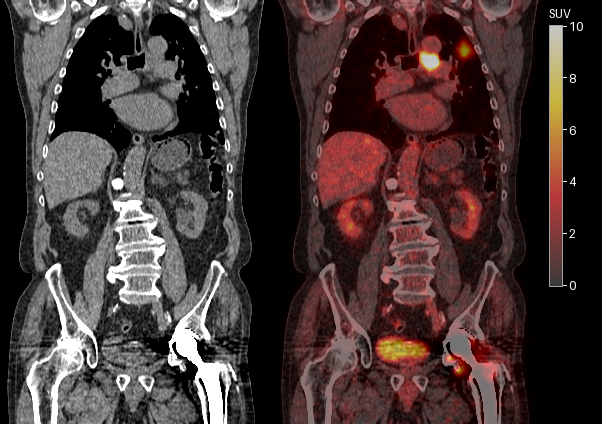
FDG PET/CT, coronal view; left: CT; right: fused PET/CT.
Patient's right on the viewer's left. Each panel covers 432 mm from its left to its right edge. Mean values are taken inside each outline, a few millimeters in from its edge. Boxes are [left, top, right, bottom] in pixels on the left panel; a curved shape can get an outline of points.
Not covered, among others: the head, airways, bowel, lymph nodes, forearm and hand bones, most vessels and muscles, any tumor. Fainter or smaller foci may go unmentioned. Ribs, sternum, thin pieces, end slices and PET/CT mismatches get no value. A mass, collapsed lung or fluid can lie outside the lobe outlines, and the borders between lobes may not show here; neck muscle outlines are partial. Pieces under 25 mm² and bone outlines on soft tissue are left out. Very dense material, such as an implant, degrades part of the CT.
The plane lies in the middle of the trunk.
On this slice:
- Left adrenal gland: [150, 169, 165, 185]; SUVmean 2.0
- Right adrenal gland: [93, 171, 103, 190]
- Urinary bladder: [104, 338, 152, 361]; peak SUV 8.2 in this picture
- Left kidney: [176, 189, 207, 237]; SUVmean 3.0
- Right kidney: [63, 199, 99, 235]; SUVmean 3.5
- Liver: [43, 131, 111, 209]; SUVmean 2.7
- Left lower lobe: [152, 107, 223, 142]; SUVmean 0.6
- Right lower lobe: [50, 109, 130, 151]; SUVmean 0.6
- Right middle lobe: [57, 90, 107, 112]; SUVmean 0.7
- Left upper lobe: [150, 15, 216, 113]; SUVmean 0.7 outside the focus
- Right upper lobe: [60, 15, 133, 97]; SUVmean 0.6
- Pancreas: [180, 178, 182, 181]
- Stomach: [151, 139, 187, 170]; SUVmean 1.4
- Left atrium: [119, 94, 169, 127]; SUVmean 2.2
- Aorta: [123, 144, 145, 187] and [148, 38, 166, 55]; SUVmean 2.3
- Left iliac artery: [166, 313, 169, 320]
- Left iliac vein: [152, 300, 166, 331]; SUVmean 2.2
- Pulmonary artery: [103, 73, 135, 97] and [155, 64, 173, 76]; SUVmean 2.0
- Left gluteus medius: [217, 278, 238, 333]; SUVmean 1.2
- Right gluteus medius: [19, 280, 48, 359]; SUVmean 1.1
- Left gluteus minimus: [207, 304, 216, 335]; SUVmean 0.7
- Right gluteus minimus: [36, 295, 59, 355]; SUVmean 0.7
- Left iliopsoas: outline 153,201 159,204 165,216 166,224 176,240 180,260 182,261 184,281 182,294 184,295 191,285 199,285 207,274 209,276 208,286 204,294 180,318 175,314 175,300 162,284 167,240 159,230 159,214 150,207; SUVmean 0.8
- Right iliopsoas: [63, 227, 113, 327] and [59, 388, 65, 400]; SUVmean 0.8
- Left hip bone: outline 211,261 217,261 223,271 213,294 210,296 203,319 203,325 209,337 208,339 199,340 189,339 188,337 181,339 174,351 178,363 169,365 167,361 169,357 169,341 181,317 191,310 205,294 210,282; SUVmean 0.9 away from the focus
- Left pubic bone: [138, 375, 154, 391]; SUVmean 0.9
- Right ilium and acetabulum: outline 54,263 59,263 60,265 60,288 67,303 82,322 88,326 94,338 97,353 97,361 94,367 90,367 87,363 85,352 81,354 74,348 57,346 57,340 62,335 62,325 59,308 45,275; SUVmean 0.9
- Right pubic bone: [115, 373, 128, 391]; SUVmean 0.9
- Sacrum: [124, 300, 129, 303]
- Left clavicle: [176, 0, 182, 1]
- Right clavicle: [84, 0, 95, 7]
- Left femur: [175, 334, 234, 423]; SUVmean 0.6
- Right femur: [26, 343, 82, 423]; SUVmean 0.6
- Left humerus: [205, 0, 238, 16]; SUVmean 0.5
- Right humerus: [29, 0, 65, 22]; SUVmean 0.6
- Left scapula: [189, 0, 196, 8] and [211, 15, 221, 22]
- Right scapula: [71, 2, 79, 10] and [50, 21, 56, 23]
- Vertebrae (parts of 7 levels): [126, 0, 145, 3] and [128, 4, 142, 14] and [122, 193, 130, 196] and [115, 201, 151, 220] and [115, 221, 156, 249] and [119, 248, 161, 269] and [108, 268, 160, 295]; SUVmean 1.5
- Right ribs: [90, 8, 105, 18] and [75, 28, 84, 37] and [66, 49, 72, 57] and [59, 68, 65, 76] and [54, 84, 60, 93] and [51, 101, 56, 112] and [49, 120, 53, 132] and [42, 144, 46, 157] and [37, 171, 41, 179] and [38, 195, 43, 205]
- Left ribs: [169, 8, 183, 16] and [189, 26, 198, 35] and [200, 45, 206, 53] and [207, 64, 213, 72] and [213, 83, 218, 89] and [216, 98, 222, 110] and [219, 116, 225, 127] and [225, 139, 229, 149] and [227, 163, 231, 172] and [228, 189, 231, 200]
On PET there is increased uptake at [193, 199, 200, 217], in or next to the left kidney (peak SUV 5.7 in this picture). Increased uptake in or close to the right kidney lies at [67, 214, 72, 217], [73, 201, 78, 205] and [73, 223, 79, 230]; highest among them: peak SUV 5.6 in this picture.
A focus of increased uptake lies in the chest, left of the midline, next to the pulmonary artery and the aorta, at [143, 51, 166, 72]; peak above SUV 10, the top of the scale. There is a focus of increased uptake at the edge of the left upper lobe (peak SUV 7.8 in this picture), at [183, 41, 198, 57]. There is a focus of increased uptake at the edge of the left hip bone (peak SUV 5.9 in this picture), at [173, 356, 179, 359].
There is increased uptake outside the named organs at [181, 362, 189, 374] (peak SUV 6.6 in this picture).